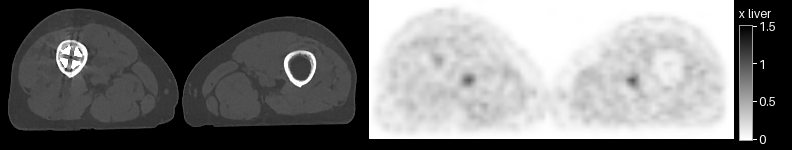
[18F]FDG PET/CT, axial view (bone window); left: CT; right: PET, darker meaning more uptake.
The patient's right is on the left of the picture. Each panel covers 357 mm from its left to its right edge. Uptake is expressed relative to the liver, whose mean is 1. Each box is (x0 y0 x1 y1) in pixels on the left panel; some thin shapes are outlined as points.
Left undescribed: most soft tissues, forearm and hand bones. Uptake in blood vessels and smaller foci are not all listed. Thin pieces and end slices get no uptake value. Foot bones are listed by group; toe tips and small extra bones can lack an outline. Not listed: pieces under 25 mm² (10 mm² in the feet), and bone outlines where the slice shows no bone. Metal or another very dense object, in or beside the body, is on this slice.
The slice passes through the thighs.
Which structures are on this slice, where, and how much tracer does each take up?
| Structure | Location | Uptake |
|---|---|---|
| left femur | (284 49 317 87) | mean uptake 0.1 times the liver's |
| right femur | (55 38 88 77) | mean uptake 0.3 times the liver's |